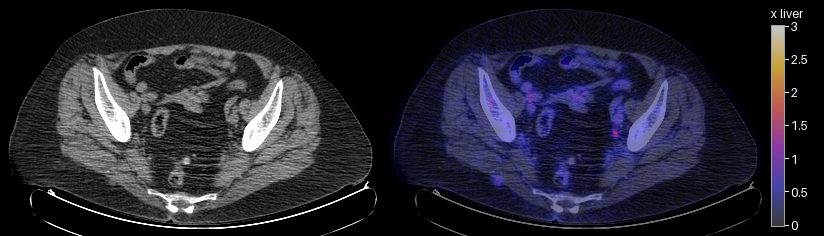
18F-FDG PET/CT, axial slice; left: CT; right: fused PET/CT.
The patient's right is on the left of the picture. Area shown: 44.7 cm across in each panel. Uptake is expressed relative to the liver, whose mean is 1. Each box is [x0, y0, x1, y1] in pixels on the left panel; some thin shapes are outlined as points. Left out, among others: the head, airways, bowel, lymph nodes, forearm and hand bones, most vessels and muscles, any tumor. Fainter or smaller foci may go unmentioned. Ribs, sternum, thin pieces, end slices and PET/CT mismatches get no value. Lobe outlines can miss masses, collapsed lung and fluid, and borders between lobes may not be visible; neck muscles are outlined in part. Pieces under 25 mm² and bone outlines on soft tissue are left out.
Pelvic level.
| Structure | Location | Uptake |
|---|---|---|
| right external iliac artery | [141, 95, 146, 101] | - |
| left external iliac vein | [227, 112, 237, 124] | - |
| right external iliac vein | [142, 104, 149, 114] | - |
| left gluteus maximus | outline 307,146 312,148 312,160 296,174 272,182 237,201 227,203 222,200 232,186 257,168 286,158 | mean uptake 0.2 times the liver's |
| right gluteus maximus | outline 61,126 125,164 142,185 147,197 137,197 120,184 70,157 61,144 | mean uptake 0.2 times the liver's |
| left gluteus medius | outline 303,88 312,95 316,105 316,132 313,139 305,146 260,161 259,156 295,124 298,94 | mean uptake 0.2 times the liver's |
| right gluteus medius | [59, 70, 90, 133] | mean uptake 0.3 times the liver's |
| left gluteus minimus | outline 289,83 298,88 292,118 285,129 268,142 268,136 283,111 283,90 | mean uptake 0.2 times the liver's |
| right gluteus minimus | outline 83,69 90,74 93,100 107,133 91,120 83,104 | mean uptake 0.3 times the liver's |
| left iliopsoas | outline 274,74 277,82 264,106 252,118 243,117 236,109 237,104 245,99 256,99 | mean uptake 0.2 times the liver's |
| right iliopsoas | outline 100,64 105,66 126,93 137,95 139,102 132,113 125,113 111,95 | mean uptake 0.3 times the liver's |
| left ilium | [243, 81, 282, 151] | mean uptake 0.5 times the liver's |
| right ilium | [93, 68, 129, 141] | mean uptake 0.6 times the liver's |
| sacrum | outline 148,189 161,194 194,198 215,194 215,198 194,202 191,212 184,210 179,214 167,207 168,202 163,197 149,193 | - |